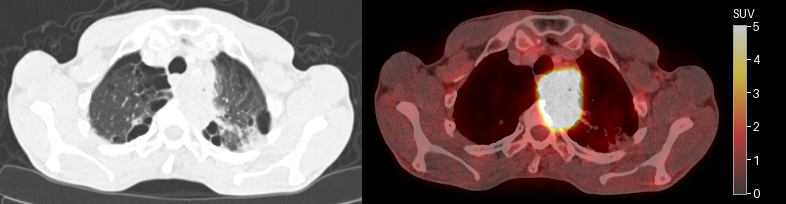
FDG PET/CT, axial view (lung window); left: CT; right: fused PET/CT.
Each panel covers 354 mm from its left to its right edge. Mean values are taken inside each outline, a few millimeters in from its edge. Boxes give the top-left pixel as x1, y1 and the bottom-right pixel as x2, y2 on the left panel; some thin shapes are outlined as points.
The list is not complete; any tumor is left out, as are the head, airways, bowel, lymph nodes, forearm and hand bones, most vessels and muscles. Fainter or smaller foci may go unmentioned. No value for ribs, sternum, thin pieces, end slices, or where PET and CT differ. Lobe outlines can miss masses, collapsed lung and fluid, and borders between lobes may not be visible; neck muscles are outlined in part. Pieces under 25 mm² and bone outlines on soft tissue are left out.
Thoracic level.
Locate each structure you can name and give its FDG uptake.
Left upper lobe, x1=204 y1=52 x2=270 y2=150, SUVmean 0.8. The right upper lobe is at x1=88 y1=51 x2=168 y2=142, SUVmean 0.6. Left deep back muscles, x1=176 y1=151 x2=200 y2=170, SUVmean 0.9. Right deep back muscles, x1=139 y1=149 x2=166 y2=170, SUVmean 0.9. Left clavicle: x1=199 y1=31 x2=217 y2=48. The right clavicle is at x1=149 y1=30 x2=166 y2=47. Left scapula, outline 315,117 321,117 326,125 315,132 305,146 299,163 304,178 301,182 290,183 289,170 284,165 274,165 270,174 236,181 237,175 271,160 280,161 289,154 299,142 307,122, SUVmean 0.9. The right scapula is at outline 37,101 50,106 60,137 99,160 111,174 110,178 104,170 99,173 99,167 90,164 89,160 74,162 74,155 68,151 59,154 58,171 47,166 51,152 47,126 31,109, SUVmean 0.9. The sternum is at x1=154 y1=16 x2=210 y2=35. Vertebrae (parts of two levels), x1=157 y1=100 x2=186 y2=125 and outline 161,128 164,136 174,143 187,131 189,141 200,143 206,152 204,159 197,158 184,142 178,147 168,147 166,142 161,141 146,155 139,155 137,149 144,143 156,140 and x1=162 y1=156 x2=172 y2=171, SUVmean 1.3. Right ribs at outline 134,31 141,32 140,47 122,53 110,65 109,63 121,47 122,42 and x1=79 y1=92 x2=90 y2=107 and x1=79 y1=120 x2=89 y2=135 and outline 155,123 157,127 155,133 135,149 110,155 99,148 132,142 145,135. Left ribs: outline 228,36 232,36 243,48 243,52 252,64 252,70 246,62 236,56 231,56 225,50 227,45 225,39 and x1=267 y1=97 x2=280 y2=116 and x1=268 y1=128 x2=278 y2=142 and outline 192,129 222,151 234,154 256,152 256,155 241,162 217,158 205,149.
An area of increased uptake lies in the chest, left of the midline, next to the left upper lobe and the spine, covering x1=170 y1=67 x2=216 y2=133; peak above SUV 5, the top of the scale.